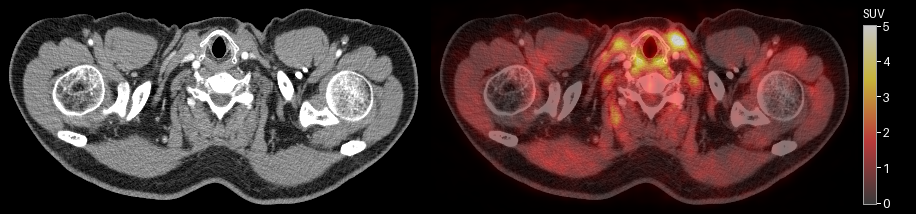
[18F]FDG PET/CT, transverse slice; CT on the left, PET fused with CT on the right.
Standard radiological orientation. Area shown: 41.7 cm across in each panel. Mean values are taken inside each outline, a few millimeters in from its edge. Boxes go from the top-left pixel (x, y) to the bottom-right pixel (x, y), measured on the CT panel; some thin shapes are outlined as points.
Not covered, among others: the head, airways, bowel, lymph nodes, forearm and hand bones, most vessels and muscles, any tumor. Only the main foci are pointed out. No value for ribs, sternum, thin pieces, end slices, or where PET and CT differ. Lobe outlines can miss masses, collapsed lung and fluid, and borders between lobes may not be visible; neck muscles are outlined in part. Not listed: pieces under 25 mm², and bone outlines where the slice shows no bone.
Lower neck.
| Structure | Location | Uptake |
|---|---|---|
| left deep back muscles (part) | (226, 113) to (251, 144) | SUVmean 1.3 |
| right deep back muscles (part) | (183, 111) to (210, 140) | SUVmean 1.2 |
| left clavicle | (277, 70) to (292, 99) | - |
| right clavicle | (126, 80) to (151, 120) | SUVmean 0.4 |
| left humerus | (326, 71) to (372, 120) | SUVmean 0.5 |
| right humerus | (53, 65) to (104, 115) | SUVmean 0.5 |
| left scapula | (299, 102) to (341, 126) and (341, 141) to (364, 155) | SUVmean 0.6 |
| right scapula | (97, 84) to (129, 120) and (59, 131) to (85, 146) | SUVmean 0.6 |
| cervical vertebrae (parts of two levels) | (195, 73) to (203, 81) and (206, 73) to (250, 92) and outline (189, 87) (208, 94) (211, 103) (218, 108) (226, 107) (234, 97) (243, 93) (253, 94) (253, 98) (248, 103) (234, 101) (222, 115) (218, 115) (208, 101) (194, 98) (187, 90) | SUVmean 1.6 |
A focus of increased uptake lies in the lower neck, left of the midline, in front of the spine, at (234, 32) to (255, 51); peak above SUV 5, the top of the scale. Focal uptake in the lower neck, near the midline, next to the spine, at (201, 50) to (236, 74): peak SUV 4.3 in this picture. Focal uptake in the lower neck, right of the midline, in front of the spine, at (182, 39) to (195, 49): peak SUV 3.8 in this picture. There is a focus of increased uptake in the lower neck, left of the midline, in front of the spine (peak SUV 3.3 in this picture), at (258, 51) to (264, 59). A focus of increased uptake lies in the lower neck, far left of the midline, at (260, 77) to (265, 82); peak SUV 2.9 in this picture.